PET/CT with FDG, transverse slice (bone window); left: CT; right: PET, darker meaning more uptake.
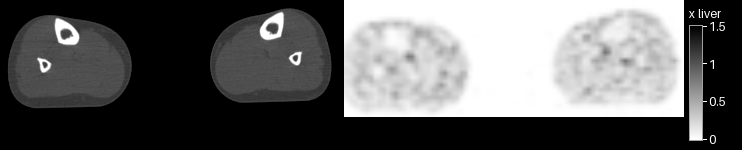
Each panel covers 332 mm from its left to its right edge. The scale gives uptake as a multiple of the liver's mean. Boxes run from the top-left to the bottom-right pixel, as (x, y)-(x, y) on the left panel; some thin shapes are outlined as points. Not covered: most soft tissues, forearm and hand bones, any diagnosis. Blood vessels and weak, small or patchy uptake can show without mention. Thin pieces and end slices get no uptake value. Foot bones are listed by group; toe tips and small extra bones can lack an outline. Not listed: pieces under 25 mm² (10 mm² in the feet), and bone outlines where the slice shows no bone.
Lower legs.
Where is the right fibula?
At (37, 57)-(51, 72).
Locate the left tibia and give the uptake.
At (259, 11)-(284, 41); mean uptake 0.1 times the liver's.
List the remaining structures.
Left fibula: (288, 51)-(301, 65)
Right tibia: (53, 18)-(79, 46); mean uptake 0.3 times the liver's